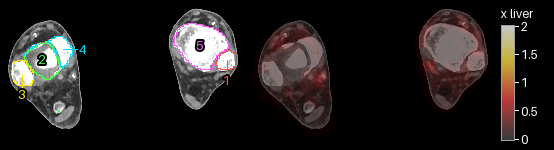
[18F]FDG PET/CT, axial slice; CT on the left, PET fused with CT on the right.
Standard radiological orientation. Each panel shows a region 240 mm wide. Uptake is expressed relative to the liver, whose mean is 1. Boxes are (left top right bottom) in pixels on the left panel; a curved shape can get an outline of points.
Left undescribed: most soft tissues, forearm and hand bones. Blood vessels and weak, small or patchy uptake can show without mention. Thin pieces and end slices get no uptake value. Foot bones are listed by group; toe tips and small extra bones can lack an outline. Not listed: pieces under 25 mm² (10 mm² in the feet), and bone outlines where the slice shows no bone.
Ankle or foot level.
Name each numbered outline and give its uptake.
1: left fibula, mean uptake 0.1 times the liver's
2: right tarsal bones
3: right fibula, mean uptake 0.1 times the liver's
4: right tibia, mean uptake 0.1 times the liver's
5: left tibia, mean uptake 0.1 times the liver's